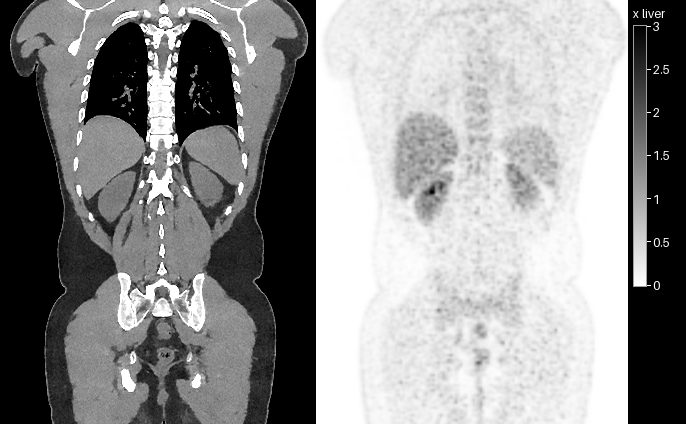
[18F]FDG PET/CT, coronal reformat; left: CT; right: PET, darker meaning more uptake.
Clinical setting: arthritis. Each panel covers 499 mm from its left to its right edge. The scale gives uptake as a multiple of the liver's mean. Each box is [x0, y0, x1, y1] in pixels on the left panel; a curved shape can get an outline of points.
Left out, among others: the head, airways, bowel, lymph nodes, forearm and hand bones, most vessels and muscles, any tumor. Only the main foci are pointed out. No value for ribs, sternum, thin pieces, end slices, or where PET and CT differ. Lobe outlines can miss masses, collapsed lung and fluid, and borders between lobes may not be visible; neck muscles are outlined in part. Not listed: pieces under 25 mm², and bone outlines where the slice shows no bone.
The plane lies in the back part of the trunk.
| Structure | Location | Uptake |
|---|---|---|
| left kidney | [188, 161, 223, 205] | mean uptake 1.1 times the liver's |
| right kidney | [97, 170, 134, 220] | mean uptake 1.4 times the liver's |
| liver | [79, 114, 143, 199] | here 1.1 times the whole liver's mean |
| left lower lobe | [175, 45, 237, 143] | mean uptake 0.4 times the liver's |
| right lower lobe | [84, 53, 146, 139] | mean uptake 0.3 times the liver's |
| left upper lobe | [180, 19, 231, 77] | mean uptake 0.3 times the liver's |
| right upper lobe | [93, 21, 146, 67] | mean uptake 0.2 times the liver's |
| spleen | [184, 125, 242, 184] | mean uptake 0.8 times the liver's |
| left deep back muscles | [164, 189, 201, 279] and [167, 0, 184, 17] | mean uptake 0.3 times the liver's |
| right deep back muscles | [122, 203, 158, 280] and [141, 0, 158, 20] | mean uptake 0.3 times the liver's |
| left gluteus maximus | [183, 300, 253, 423] | mean uptake 0.3 times the liver's |
| right gluteus maximus | [65, 299, 142, 423] | mean uptake 0.3 times the liver's |
| left gluteus medius | [204, 276, 225, 323] | mean uptake 0.2 times the liver's |
| right gluteus medius | [96, 275, 119, 330] | mean uptake 0.3 times the liver's |
| left ilium | [190, 273, 204, 329] | mean uptake 0.6 times the liver's |
| left ischium | [191, 373, 200, 388] | - |
| left hip bone | [187, 353, 192, 360] | - |
| right ilium | [117, 271, 134, 329] | mean uptake 0.6 times the liver's |
| right ischium | [121, 368, 134, 390] | mean uptake 0.3 times the liver's |
| right hip bone | [129, 354, 134, 363] | - |
| sacrum | [129, 288, 171, 324] and [170, 289, 190, 324] | mean uptake 0.6 times the liver's |
| left scapula | outline 210,0 216,0 229,6 242,6 249,0 256,0 253,0 239,11 245,28 246,40 250,45 254,46 254,58 251,62 247,57 243,24 238,19 238,13 234,8 229,8 226,5 | - |
| right scapula | outline 67,0 75,0 83,8 92,9 84,20 78,48 74,54 70,52 68,46 73,39 79,37 85,13 82,8 and [96, 0, 112, 8] | - |
| vertebrae (parts of 17 levels) | [159, 3, 167, 12] and [178, 6, 183, 15] and [144, 9, 150, 15] and [158, 16, 172, 25] and [147, 24, 163, 38] and [166, 24, 181, 38] and [152, 39, 159, 47] and [168, 39, 174, 48] and [152, 54, 158, 68] and [166, 54, 170, 68] and [149, 69, 171, 83] and [149, 84, 171, 99] and [147, 100, 172, 115] and [149, 118, 172, 132] and [149, 134, 172, 148] and [149, 151, 154, 163] and [168, 151, 172, 163] and [147, 168, 172, 195] and [147, 190, 151, 202] and [168, 191, 172, 199] and [138, 199, 142, 203] and [157, 200, 163, 213] and [159, 224, 163, 235] and [159, 244, 164, 255] and [157, 261, 165, 273] and [147, 279, 174, 289] | mean uptake 0.7 times the liver's |
| right ribs | [112, 11, 138, 24] and [141, 24, 146, 32] and [96, 39, 103, 49] and [145, 39, 150, 44] and [148, 51, 153, 59] and [87, 59, 93, 69] and [147, 66, 151, 75] and [83, 75, 89, 85] and [147, 83, 148, 89] and [80, 90, 86, 100] and [79, 109, 83, 122] and [77, 131, 81, 144] and [146, 133, 148, 140] and [144, 156, 148, 163] and [74, 158, 76, 170] and [140, 181, 143, 187] and [76, 185, 79, 195] and [88, 214, 93, 220] | - |
| left ribs | outline 188,8 196,8 205,11 207,14 211,15 217,21 217,23 214,23 213,20 210,20 203,15 188,12 and [182, 24, 187, 30] and [222, 31, 229, 40] and [175, 40, 179, 47] and [228, 48, 234, 57] and [172, 54, 177, 62] and [232, 65, 237, 74] and [171, 66, 175, 77] and [233, 81, 239, 93] and [171, 81, 173, 90] and [172, 99, 173, 105] and [236, 103, 242, 115] and [238, 126, 243, 142] and [172, 134, 176, 143] and [243, 154, 246, 168] and [174, 155, 178, 163] and [238, 184, 242, 194] and [181, 185, 189, 195] and [225, 206, 231, 214] | - |
Increased uptake in or close to the right kidney lies at [109, 185, 118, 194] and [124, 183, 125, 188]; highest among them: peak over 3 x liver, where the scale ends.